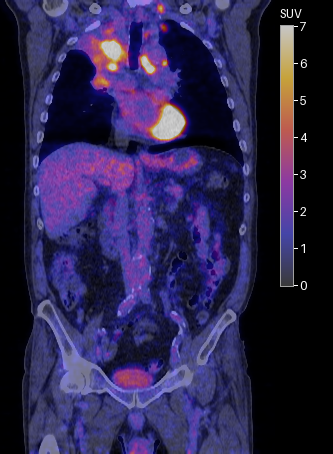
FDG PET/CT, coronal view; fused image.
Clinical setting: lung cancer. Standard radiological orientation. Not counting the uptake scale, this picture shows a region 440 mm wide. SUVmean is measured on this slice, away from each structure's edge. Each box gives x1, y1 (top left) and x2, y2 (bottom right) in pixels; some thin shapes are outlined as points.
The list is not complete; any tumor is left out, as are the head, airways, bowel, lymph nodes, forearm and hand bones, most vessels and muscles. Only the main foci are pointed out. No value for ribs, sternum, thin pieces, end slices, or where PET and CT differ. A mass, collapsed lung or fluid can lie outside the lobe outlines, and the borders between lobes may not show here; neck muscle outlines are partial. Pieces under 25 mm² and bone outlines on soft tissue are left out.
The plane lies in the middle of the trunk.
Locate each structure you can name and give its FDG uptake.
The left adrenal is at x1=166 y1=204 x2=174 y2=211. Bladder x1=112 y1=368 x2=151 y2=389: SUV up to 4.0 here. Liver x1=39 y1=143 x2=133 y2=239: mean SUV 2.2. The lower lobe of the left lung is at outline 210,105 226,105 231,114 230,121 235,140 239,146 242,164 228,151 206,143 170,147 157,153 149,151 153,146 185,141 189,136 189,126 191,125 188,118 199,109, mean SUV 0.3. The lower lobe of the right lung is at x1=39 y1=77 x2=110 y2=162 and x1=128 y1=143 x2=134 y2=151, mean SUV 0.4. The middle lobe of the right lung is at outline 91,66 92,68 91,69 91,76 89,77 89,80 88,81 88,83 89,84 89,87 90,88 92,88 93,90 95,90 96,92 99,92 100,94 106,94 106,95 108,96 109,98 111,98 111,100 110,102 108,102 107,100 100,100 99,98 97,98 95,97 95,96 93,95 92,93 91,93 89,86 87,85 86,83 84,83 82,82 81,80 79,80 78,78 75,78 74,76 64,76 63,78 59,78 60,76 60,69 67,69 68,68 90,68. Upper lobe of the left lung, x1=159 y1=21 x2=226 y2=117, mean SUV 0.5 away from the focus. Upper lobe of the right lung, x1=62 y1=51 x2=91 y2=68, mean SUV 0.4. Pancreas, x1=168 y1=184 x2=181 y2=200, mean SUV 2.4. Stomach with its contents, x1=144 y1=148 x2=202 y2=175, mean SUV 2.2. The heart muscle is at x1=153 y1=109 x2=186 y2=142, above the display maximum of SUV 7. Left atrium x1=121 y1=94 x2=162 y2=132: mean SUV 2.4. The right atrium is at x1=115 y1=118 x2=131 y2=134, mean SUV 1.6. The left ventricle is at x1=156 y1=116 x2=171 y2=132. Aorta, x1=130 y1=208 x2=153 y2=284 and x1=144 y1=47 x2=165 y2=63, mean SUV 2.0. Left iliac artery x1=170 y1=311 x2=185 y2=355: mean SUV 2.0. Left common iliac artery x1=139 y1=283 x2=149 y2=303: mean SUV 1.5. Right iliac artery x1=118 y1=289 x2=136 y2=316 and x1=97 y1=328 x2=104 y2=335: mean SUV 1.9. Left external iliac or femoral vein, x1=169 y1=353 x2=177 y2=369, mean SUV 1.7. Right external iliac vein: x1=95 y1=347 x2=101 y2=359. IVC, x1=112 y1=186 x2=134 y2=290 and x1=114 y1=128 x2=132 y2=147 and x1=114 y1=152 x2=129 y2=162, mean SUV 1.7. The portal or splenic vein is at x1=93 y1=176 x2=108 y2=185 and x1=163 y1=186 x2=169 y2=190. Pulmonary artery, x1=151 y1=68 x2=169 y2=85 and x1=107 y1=77 x2=134 y2=89, mean SUV 1.9. Left gluteus medius: x1=228 y1=349 x2=233 y2=359. Right gluteus medius x1=31 y1=336 x2=43 y2=380: mean SUV 0.7. The left gluteus minimus is at x1=216 y1=328 x2=231 y2=367, mean SUV 0.8. Right gluteus minimus x1=43 y1=325 x2=55 y2=378: mean SUV 0.7. Left iliopsoas muscle, outline 217,317 216,324 206,339 202,341 194,358 194,369 197,373 198,382 202,385 207,381 212,383 212,393 209,400 203,404 197,397 198,383 193,376 191,368 187,363 180,361 179,353 185,338 192,340, mean SUV 0.9. Right iliopsoas muscle, x1=59 y1=313 x2=97 y2=361 and x1=58 y1=398 x2=71 y2=415, mean SUV 0.9. Left pelvic bone outline 183,364 187,366 190,373 189,384 179,385 170,391 163,391 143,408 136,406 136,390 155,385 167,371 172,371: mean SUV 1.2. The left iliac bone is at outline 229,308 235,313 234,320 224,326 205,363 199,365 197,363 197,355 200,347 208,339 211,330 218,324 223,313, mean SUV 0.7. Right pelvic bone, outline 43,300 49,300 75,352 81,358 95,364 110,383 123,390 132,390 133,406 128,408 107,391 100,391 99,393 97,391 87,391 83,393 82,390 85,383 82,382 77,372 65,369 62,361 62,351 57,344 51,326 42,316 37,314 37,308, mean SUV 0.9. The left clavicle is at x1=180 y1=4 x2=190 y2=12. Right clavicle, x1=90 y1=4 x2=99 y2=12, mean SUV 0.5. Right femur, x1=59 y1=370 x2=83 y2=393 and x1=38 y1=433 x2=58 y2=453, mean SUV 0.6. Left humerus at x1=215 y1=0 x2=228 y2=8. Right humerus, x1=43 y1=0 x2=67 y2=16, mean SUV 0.4. Vertebrae (parts of two levels): x1=131 y1=0 x2=147 y2=1 and x1=127 y1=0 x2=149 y2=7. Right ribs at x1=85 y1=23 x2=98 y2=31 and x1=67 y1=38 x2=75 y2=44 and x1=58 y1=54 x2=66 y2=61 and x1=52 y1=71 x2=59 y2=82 and x1=46 y1=96 x2=51 y2=104 and x1=41 y1=113 x2=47 y2=121 and x1=37 y1=131 x2=42 y2=143 and x1=34 y1=156 x2=37 y2=168 and x1=34 y1=186 x2=38 y2=194 and x1=37 y1=218 x2=42 y2=228. The left ribs are at x1=180 y1=23 x2=193 y2=33 and x1=203 y1=41 x2=211 y2=48 and x1=214 y1=60 x2=221 y2=67 and x1=221 y1=77 x2=227 y2=85 and x1=227 y1=99 x2=233 y2=108 and x1=233 y1=120 x2=239 y2=130 and x1=240 y1=141 x2=245 y2=151 and x1=243 y1=165 x2=248 y2=175 and x1=244 y1=193 x2=248 y2=202 and x1=240 y1=225 x2=245 y2=234.
Increased uptake in the chest, right of the midline covers x1=90 y1=28 x2=128 y2=87 (peak above the display maximum of SUV 7). A focus of increased uptake lies in the chest, near the midline, next to the aorta and the pulmonary artery, at x1=139 y1=54 x2=155 y2=74; peak above the display maximum of SUV 7. A focus of increased uptake lies in the chest, left of the midline, next to the upper lobe of the left lung and the aorta, at x1=161 y1=60 x2=167 y2=67; SUV up to 6.6 here. Focal uptake in the lower neck, left of the midline, at x1=156 y1=4 x2=163 y2=12: SUV up to 6.3 here. A focus of increased uptake lies at the edge of the upper lobe of the left lung, at x1=161 y1=24 x2=166 y2=31; SUV up to 5.2 here. There is a focus of increased uptake in the chest, near the midline (SUV up to 4.1 here), at x1=144 y1=32 x2=148 y2=37.